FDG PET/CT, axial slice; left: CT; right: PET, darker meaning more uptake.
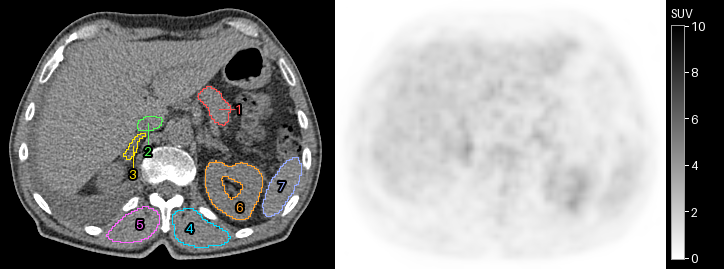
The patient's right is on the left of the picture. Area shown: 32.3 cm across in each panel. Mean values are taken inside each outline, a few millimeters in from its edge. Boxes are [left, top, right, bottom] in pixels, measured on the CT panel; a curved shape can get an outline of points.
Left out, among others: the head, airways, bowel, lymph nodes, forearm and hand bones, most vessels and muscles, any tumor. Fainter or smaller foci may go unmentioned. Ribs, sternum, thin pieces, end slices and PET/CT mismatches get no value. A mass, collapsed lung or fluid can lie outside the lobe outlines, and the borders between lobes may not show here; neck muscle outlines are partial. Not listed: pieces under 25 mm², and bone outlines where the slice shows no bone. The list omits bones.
The slice passes through the abdomen.
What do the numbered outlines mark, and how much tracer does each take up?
1: pancreas, SUVmean 1.6
2: inferior vena cava, SUVmean 1.5
3: right adrenal gland
4: left deep back muscles, SUVmean 0.7
5: right deep back muscles, SUVmean 0.7
6: left kidney, SUVmean 2.2
7: spleen, SUVmean 1.7
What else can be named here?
Left adrenal gland: [200, 134, 222, 148]
Right kidney: [95, 162, 125, 192]
Liver: [36, 36, 248, 194]; SUVmean 1.7
Stomach: [223, 45, 270, 88]; SUVmean 0.8
Aorta: [168, 122, 193, 145]; SUVmean 1.6
Portal and splenic vein: [209, 119, 217, 133] and [142, 88, 148, 96]